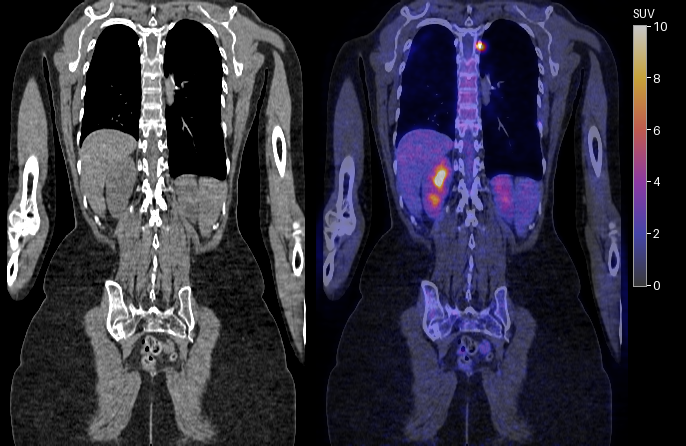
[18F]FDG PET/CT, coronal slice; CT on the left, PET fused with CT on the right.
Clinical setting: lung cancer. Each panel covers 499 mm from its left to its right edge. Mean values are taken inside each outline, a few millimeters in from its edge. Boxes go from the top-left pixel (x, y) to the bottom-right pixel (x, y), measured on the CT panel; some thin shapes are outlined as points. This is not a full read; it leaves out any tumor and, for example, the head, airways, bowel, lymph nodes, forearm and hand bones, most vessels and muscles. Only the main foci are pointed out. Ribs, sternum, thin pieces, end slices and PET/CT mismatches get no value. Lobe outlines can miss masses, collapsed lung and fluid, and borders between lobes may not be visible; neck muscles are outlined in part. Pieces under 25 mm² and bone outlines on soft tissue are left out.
The plane lies in the back part of the trunk.
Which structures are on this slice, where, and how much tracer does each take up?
Outlined structures:
- Left kidney: (174, 176) to (193, 211); SUVmean 3.7, above the liver
- Right kidney: (106, 157) to (135, 216); SUVmean 5.5, well above the liver
- Liver: (80, 129) to (135, 216); SUVmean 2.5
- Left lower lobe: (166, 77) to (225, 179) and (164, 66) to (170, 74); SUVmean 0.5, well below the liver
- Right lower lobe: (80, 47) to (140, 141); SUVmean 0.7, well below the liver
- Left upper lobe: (164, 21) to (221, 104); SUVmean 0.4 away from the focus, well below the liver
- Right upper lobe: (94, 24) to (138, 53); SUVmean 0.7, well below the liver
- Spleen: (194, 178) to (225, 235); SUVmean 2.3, similar to the liver
- Aorta: (164, 75) to (175, 106)
- Left deep back muscles: (157, 208) to (187, 303) and (155, 7) to (170, 25); SUVmean 0.9
- Right deep back muscles: (117, 216) to (152, 306) and (132, 7) to (149, 25); SUVmean 0.8
- Left gluteus maximus: (168, 307) to (217, 438); SUVmean 0.7
- Right gluteus maximus: (86, 307) to (138, 436); SUVmean 0.7
- Left gluteus medius: (192, 298) to (201, 318)
- Right gluteus medius: (96, 292) to (109, 321); SUVmean 1.2
- Left ilium: (178, 287) to (193, 338); SUVmean 1.8
- Right ilium: (105, 279) to (126, 340); SUVmean 1.9
- Sacrum: (119, 305) to (184, 336) and (150, 292) to (154, 301); SUVmean 1.8
- Left humerus: (272, 126) to (285, 177) and (293, 223) to (298, 228); SUVmean 1.0
- Right humerus: (9, 156) to (39, 231); SUVmean 1.1
- Left scapula: outline (200, 6) (202, 9) (204, 9) (204, 10) (206, 11) (207, 14) (209, 15) (211, 19) (213, 19) (214, 21) (217, 21) (218, 22) (223, 22) (224, 21) (224, 19) (225, 21) (228, 21) (229, 20) (229, 9) (230, 7) (232, 6) (235, 6) (236, 7) (235, 9) (235, 12) (234, 13) (234, 20) (232, 21) (230, 20) (227, 24) (227, 27) (229, 28) (230, 30) (231, 30) (232, 33) (234, 34) (235, 36) (235, 40) (234, 41) (234, 44) (232, 47) (232, 50) (234, 52) (233, 54) (234, 56) (234, 59) (236, 62) (241, 62) (242, 64) (242, 68) (241, 69) (241, 72) (240, 74) (238, 75) (238, 76) (236, 76) (235, 74) (235, 71) (234, 70) (234, 66) (233, 65) (233, 52) (232, 51) (232, 43) (233, 42) (233, 37) (232, 36) (232, 34) (230, 33) (230, 32) (228, 31) (227, 29) (226, 29) (225, 26) (224, 25) (222, 25) (221, 23) (217, 23) (216, 21) (213, 21) (212, 20) (210, 20) (210, 19) (208, 18) (208, 17) (206, 16) (206, 15) (204, 14) (204, 13) (202, 12) (201, 10) (200, 10) (199, 8)
- Right scapula: outline (110, 4) (111, 8) (106, 18) (97, 18) (91, 21) (89, 27) (83, 32) (78, 61) (71, 72) (69, 64) (77, 59) (82, 28) (90, 21) (85, 14) (85, 7) (91, 7) (93, 14) (98, 17) (107, 12); SUVmean 1.1
- Vertebrae (parts of 16 levels): (151, 6) to (154, 12) and (148, 17) to (156, 25) and (133, 24) to (150, 36) and (152, 24) to (167, 36) and (141, 37) to (146, 57) and (155, 39) to (159, 59) and (141, 60) to (160, 76) and (141, 75) to (160, 91) and (141, 92) to (161, 106) and (141, 107) to (162, 123) and (142, 124) to (161, 138) and (142, 141) to (146, 151) and (158, 141) to (161, 151) and (157, 157) to (164, 173) and (143, 159) to (146, 171) and (154, 176) to (165, 207) and (142, 180) to (151, 203) and (140, 199) to (145, 211) and (161, 199) to (166, 209) and (149, 210) to (160, 226) and (153, 234) to (157, 248) and (153, 255) to (156, 271) and (152, 274) to (154, 284); SUVmean 2.6
- Right ribs: (100, 19) to (134, 29) and (138, 37) to (142, 46) and (87, 39) to (95, 51) and (83, 62) to (88, 74) and (82, 86) to (84, 96) and (80, 109) to (82, 119) and (77, 131) to (79, 143) and (138, 141) to (140, 147) and (77, 159) to (79, 173) and (138, 161) to (141, 170) and (83, 195) to (86, 207) and (94, 216) to (99, 224)
- Left ribs: (168, 22) to (173, 29) and (204, 24) to (217, 36) and (160, 41) to (164, 48) and (219, 49) to (225, 59) and (161, 56) to (162, 61) and (222, 64) to (227, 74) and (222, 81) to (226, 93) and (220, 96) to (224, 108) and (163, 120) to (164, 128) and (222, 122) to (225, 138) and (163, 141) to (166, 147) and (226, 157) to (229, 173) and (164, 161) to (167, 168) and (223, 202) to (224, 213) and (213, 225) to (217, 228)
On PET there is increased uptake at (180, 186) to (184, 190) and (186, 195) to (191, 201), in or next to the left kidney (brightest of these: peak SUV 4.7 in this picture). On PET there is increased uptake at (111, 159) to (132, 207), in or next to the right kidney (peak above SUV 10, the top of the scale).
Focal uptake at the edge of the left upper lobe, at (159, 41) to (170, 51): peak above SUV 10, the top of the scale.